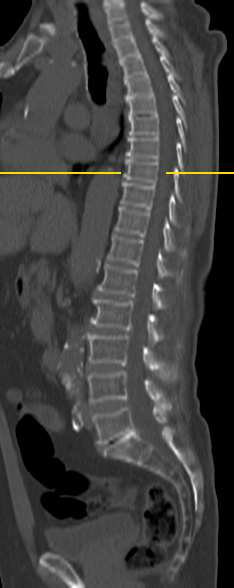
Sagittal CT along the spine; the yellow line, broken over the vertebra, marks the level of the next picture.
The slice is at T9.
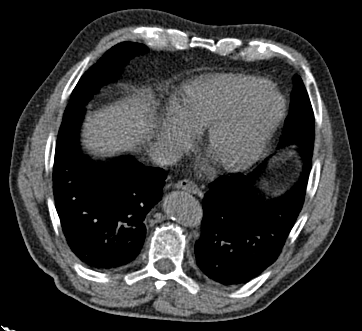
Axial CT, soft-tissue window.
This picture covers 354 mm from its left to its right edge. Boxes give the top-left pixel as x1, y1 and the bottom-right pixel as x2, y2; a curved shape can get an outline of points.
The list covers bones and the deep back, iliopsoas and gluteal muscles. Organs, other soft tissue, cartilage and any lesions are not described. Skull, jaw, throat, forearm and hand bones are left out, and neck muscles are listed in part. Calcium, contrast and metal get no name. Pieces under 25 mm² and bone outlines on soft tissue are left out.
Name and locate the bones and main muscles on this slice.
[{"structure": "part of T8", "location": "x1=155 y1=280 x2=165 y2=287"}, {"structure": "T9 vertebra", "location": "outline 163,226 179,228 183,236 179,267 196,283 194,293 173,278 148,275 130,284 126,281 128,274 149,264 152,237 157,228"}, {"structure": "left 6th rib", "location": "x1=307 y1=71 x2=319 y2=125"}, {"structure": "left 7th rib", "location": "x1=306 y1=162 x2=318 y2=197"}, {"structure": "left 8th rib", "location": "x1=288 y1=216 x2=305 y2=241"}, {"structure": "left 9th rib", "location": "outline 265,273 268,273 266,277 250,293 243,296 229,296 230,293"}, {"structure": "right 6th rib", "location": "x1=62 y1=58 x2=88 y2=102"}, {"structure": "right 7th rib", "location": "x1=46 y1=136 x2=54 y2=170"}, {"structure": "right 8th rib", "location": "x1=49 y1=200 x2=59 y2=233"}, {"structure": "right 9th rib", "location": "x1=75 y1=264 x2=109 y2=281"}, {"structure": "sternum", "location": "x1=189 y1=38 x2=215 y2=50"}, {"structure": "left deep back muscles", "location": "x1=163 y1=283 x2=214 y2=310"}, {"structure": "right deep back muscles", "location": "x1=107 y1=280 x2=153 y2=299"}]